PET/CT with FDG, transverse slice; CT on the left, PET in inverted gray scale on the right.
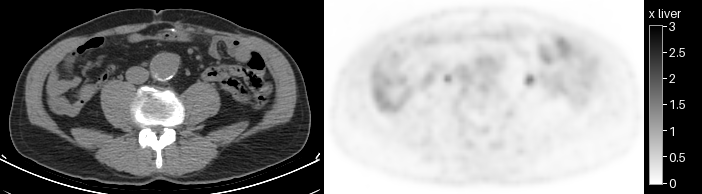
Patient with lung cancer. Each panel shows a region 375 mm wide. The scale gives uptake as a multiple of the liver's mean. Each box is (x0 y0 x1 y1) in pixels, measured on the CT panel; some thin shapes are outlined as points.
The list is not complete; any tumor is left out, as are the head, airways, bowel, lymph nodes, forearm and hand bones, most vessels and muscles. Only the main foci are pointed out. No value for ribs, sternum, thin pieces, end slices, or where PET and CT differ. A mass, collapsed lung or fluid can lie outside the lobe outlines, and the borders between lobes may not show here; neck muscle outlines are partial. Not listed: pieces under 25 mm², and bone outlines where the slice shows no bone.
The slice passes through the abdomen.
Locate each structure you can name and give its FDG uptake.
Structures:
Aorta: (150 53 176 80); mean uptake 0.7 times the liver's
Inferior vena cava: (125 66 147 83); mean uptake 0.7 times the liver's
Left deep back muscles: (164 139 214 173); mean uptake 0.2 times the liver's
Right deep back muscles: (98 141 153 174); mean uptake 0.2 times the liver's
Left psoas: (184 83 217 125); mean uptake 0.2 times the liver's
Right psoas: (101 81 134 128); mean uptake 0.3 times the liver's
Vertebrae (parts of two levels): (166 93 183 123) and (139 128 150 144) and (165 128 174 138) and outline 149,134 154,135 157,142 164,134 167,135 166,144 160,148 160,163 158,152 147,144 146,138